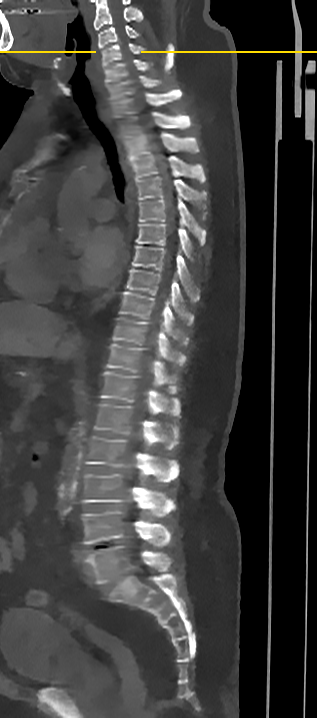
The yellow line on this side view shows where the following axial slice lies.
Level: C4.
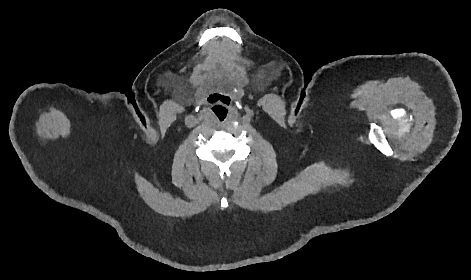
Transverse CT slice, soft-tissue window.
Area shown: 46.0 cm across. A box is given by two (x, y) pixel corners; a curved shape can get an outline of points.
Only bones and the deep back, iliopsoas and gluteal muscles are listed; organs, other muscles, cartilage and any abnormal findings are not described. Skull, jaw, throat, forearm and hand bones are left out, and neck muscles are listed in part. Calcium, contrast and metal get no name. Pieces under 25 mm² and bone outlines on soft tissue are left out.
| Structure | Location |
|---|---|
| C4 vertebra | (207, 132)-(251, 151) and outline (245, 147) (249, 147) (249, 154) (246, 159) (232, 162) (228, 169) (229, 174) (222, 173) (214, 162) (198, 159) (196, 156) (196, 149) (200, 149) (208, 152) (218, 163) (226, 164) (238, 152) (239, 154) (244, 152) and (193, 135)-(203, 145) |
| left humerus | (388, 106)-(413, 131) |
| left scapula | (362, 123)-(395, 157) |